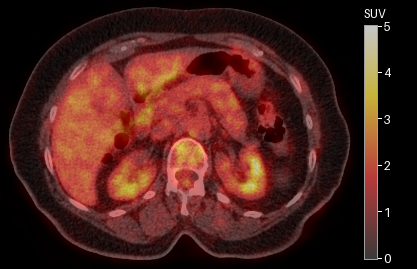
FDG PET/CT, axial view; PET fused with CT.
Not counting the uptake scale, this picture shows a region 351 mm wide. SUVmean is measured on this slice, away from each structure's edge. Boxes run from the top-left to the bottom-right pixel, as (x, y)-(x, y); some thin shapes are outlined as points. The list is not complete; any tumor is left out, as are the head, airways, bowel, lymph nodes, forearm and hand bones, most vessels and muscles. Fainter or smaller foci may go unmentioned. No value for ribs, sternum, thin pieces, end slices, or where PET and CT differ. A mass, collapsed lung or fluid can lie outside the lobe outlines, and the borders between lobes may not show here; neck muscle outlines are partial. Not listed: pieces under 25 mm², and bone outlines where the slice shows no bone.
Abdominal level.
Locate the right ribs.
At (71, 63)-(85, 77) and (51, 106)-(56, 119) and (45, 148)-(51, 171) and (143, 191)-(154, 197) and (69, 198)-(87, 210) and (109, 209)-(124, 216).
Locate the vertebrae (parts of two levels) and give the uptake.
At (166, 138)-(207, 194) and (189, 188)-(199, 194) and (180, 192)-(187, 214); SUVmean 2.5.
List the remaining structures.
Left deep back muscles: (192, 197)-(251, 236); SUVmean 0.8
Liver: outline (180, 48) (208, 50) (195, 54) (181, 73) (169, 77) (161, 85) (135, 90) (131, 102) (122, 110) (91, 106) (97, 117) (110, 128) (111, 143) (102, 155) (94, 178) (94, 204) (75, 199) (63, 187) (52, 154) (52, 128) (66, 89) (94, 63) (105, 61) (122, 77) (126, 63) (137, 55); SUVmean 2.1
Right kidney: (108, 151)-(154, 199); SUVmean 2.6
Gallbladder: (92, 106)-(121, 128)
Pancreas: outline (209, 77) (228, 84) (247, 120) (245, 139) (258, 141) (256, 147) (248, 147) (232, 137) (219, 112) (202, 94) (189, 96) (182, 110) (170, 116) (159, 116) (152, 111) (155, 101) (169, 89) (192, 78); SUVmean 1.9
Stomach: (183, 49)-(264, 97); SUVmean 1.1
Aorta: (186, 114)-(210, 139); SUVmean 1.7
Inferior vena cava: (151, 120)-(171, 139); SUVmean 1.6
Right deep back muscles: (112, 197)-(176, 239); SUVmean 0.8
Left kidney: (215, 148)-(265, 199); SUVmean 2.8
Spleen: (277, 174)-(287, 182)
Left ribs: (289, 75)-(299, 90) and (306, 115)-(311, 127) and (309, 149)-(315, 170) and (288, 192)-(301, 205) and (217, 193)-(228, 202) and (245, 211)-(261, 216)
Increased uptake in or close to the left kidney lies at (247, 184)-(254, 187) and (253, 160)-(258, 173); brightest of these: peak SUV 4.7 in this picture.